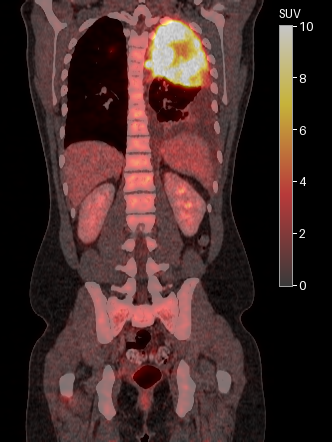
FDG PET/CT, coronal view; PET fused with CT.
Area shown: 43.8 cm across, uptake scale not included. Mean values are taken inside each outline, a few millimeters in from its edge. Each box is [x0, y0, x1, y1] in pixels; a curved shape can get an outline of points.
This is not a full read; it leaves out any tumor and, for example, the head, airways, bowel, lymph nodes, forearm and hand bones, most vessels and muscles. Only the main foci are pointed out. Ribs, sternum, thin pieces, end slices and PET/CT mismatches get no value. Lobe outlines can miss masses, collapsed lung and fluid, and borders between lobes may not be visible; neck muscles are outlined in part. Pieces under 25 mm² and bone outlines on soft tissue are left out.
The plane lies in the back part of the trunk.
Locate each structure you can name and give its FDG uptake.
Structures:
- Right adrenal gland: [114, 172, 119, 179]
- Left kidney: [164, 172, 204, 235]; SUVmean about 2.6
- Right kidney: [78, 182, 113, 241]; SUVmean about 2.4
- Liver: [64, 140, 122, 205]; SUVmean about 2.0
- Left lower lobe: [149, 77, 193, 121]; SUVmean about 1.0
- Right lower lobe: [64, 60, 127, 153]; SUVmean about 0.6
- Right upper lobe: [68, 17, 125, 81]; SUVmean about 0.5
- Spleen: [161, 135, 212, 186]; SUVmean about 2.4
- Left deep back muscles: [148, 0, 161, 12]
- Right deep back muscles: [121, 0, 136, 12]; SUVmean about 0.8
- Left gluteus maximus: [213, 317, 241, 379] and [204, 405, 230, 441]; SUVmean about 0.6
- Right gluteus maximus: [46, 326, 77, 379] and [50, 391, 81, 441]; SUVmean about 0.6
- Left gluteus medius: [192, 287, 212, 342]; SUVmean about 0.7
- Right gluteus medius: [72, 287, 95, 345]; SUVmean about 0.8
- Left psoas: [156, 182, 180, 252]; SUVmean about 0.8
- Right psoas: [103, 191, 123, 257]; SUVmean about 0.8
- Left ilium: [175, 277, 198, 338]; SUVmean about 2.0
- Left hip bone: [176, 361, 194, 417]; SUVmean about 1.4
- Right ilium: [85, 281, 111, 342]; SUVmean about 2.0
- Right ischium: [96, 367, 114, 419]; SUVmean about 1.2
- Sacrum: [107, 292, 177, 336]; SUVmean about 2.8
- Left clavicle: [195, 0, 202, 3]
- Left femur: [217, 371, 230, 392]
- Right femur: [59, 373, 73, 396]; SUVmean about 0.5
- Left humerus: [233, 0, 238, 1]
- Left scapula: outline 215,4 221,4 223,7 222,14 224,19 224,23 222,26 222,53 224,62 225,104 224,104 222,100 223,96 223,58 222,57 222,49 221,48 220,37 218,33 217,26 212,21 207,20 201,14 201,7 203,7 206,11 210,11; SUVmean about 1.2
- Right scapula: outline 35,0 51,0 50,6 53,14 60,22 66,22 67,26 67,31 65,25 63,29 58,30 55,39 53,75 55,104 53,104 52,100 54,30 45,11; SUVmean about 1.0
- Vertebrae (parts of 18 levels): [139, 0, 143, 1] and [134, 6, 150, 18] and [121, 11, 137, 23] and [145, 17, 158, 25] and [128, 30, 147, 46] and [128, 49, 144, 63] and [128, 62, 142, 78] and [128, 77, 142, 89] and [128, 90, 143, 102] and [128, 105, 145, 119] and [126, 122, 148, 134] and [126, 137, 150, 151] and [124, 154, 151, 169] and [123, 172, 153, 190] and [124, 193, 155, 211] and [126, 215, 153, 231] and [147, 238, 155, 250] and [121, 240, 133, 250] and [115, 257, 136, 276] and [146, 257, 167, 276] and [147, 275, 160, 293] and [111, 279, 134, 295]; SUVmean about 3.2
- Right ribs: [107, 13, 120, 20] and [79, 19, 94, 29] and [123, 28, 128, 36] and [69, 39, 75, 48] and [64, 54, 70, 63] and [62, 69, 67, 80] and [60, 86, 66, 95] and [62, 105, 66, 115] and [60, 127, 63, 138] and [60, 155, 63, 166] and [63, 182, 66, 194] and [71, 208, 73, 216]
- Left ribs: [160, 17, 170, 23] and [189, 22, 200, 33] and [148, 32, 154, 38] and [203, 39, 209, 48] and [207, 56, 214, 63] and [210, 69, 216, 78] and [211, 82, 216, 93] and [212, 101, 216, 111] and [214, 122, 217, 132] and [217, 150, 221, 162] and [213, 182, 216, 190] and [207, 204, 210, 211]
Increased uptake in or close to the left kidney lies at [178, 187, 183, 192] and [185, 202, 190, 207]; highest among them: peak SUV 5.1 in this picture.
An area of increased uptake lies in the chest, left of the midline, next to the left lower lobe, covering [142, 17, 210, 89]; peak over SUV 10, where the scale ends.